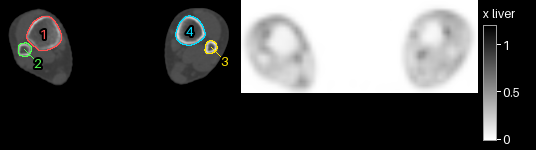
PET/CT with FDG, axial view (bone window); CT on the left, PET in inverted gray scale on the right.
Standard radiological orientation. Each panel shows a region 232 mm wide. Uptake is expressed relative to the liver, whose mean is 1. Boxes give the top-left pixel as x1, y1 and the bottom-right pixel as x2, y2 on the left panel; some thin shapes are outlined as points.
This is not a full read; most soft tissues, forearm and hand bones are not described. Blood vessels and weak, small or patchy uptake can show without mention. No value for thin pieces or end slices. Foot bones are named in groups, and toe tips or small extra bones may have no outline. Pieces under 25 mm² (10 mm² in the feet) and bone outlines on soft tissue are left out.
Lower legs.
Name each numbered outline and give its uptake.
1: right tibia, mean uptake 0.1 times the liver's
2: right fibula
3: left fibula
4: left tibia, mean uptake 0.1 times the liver's